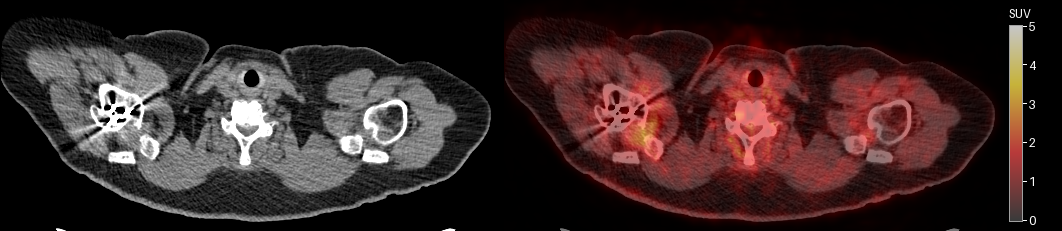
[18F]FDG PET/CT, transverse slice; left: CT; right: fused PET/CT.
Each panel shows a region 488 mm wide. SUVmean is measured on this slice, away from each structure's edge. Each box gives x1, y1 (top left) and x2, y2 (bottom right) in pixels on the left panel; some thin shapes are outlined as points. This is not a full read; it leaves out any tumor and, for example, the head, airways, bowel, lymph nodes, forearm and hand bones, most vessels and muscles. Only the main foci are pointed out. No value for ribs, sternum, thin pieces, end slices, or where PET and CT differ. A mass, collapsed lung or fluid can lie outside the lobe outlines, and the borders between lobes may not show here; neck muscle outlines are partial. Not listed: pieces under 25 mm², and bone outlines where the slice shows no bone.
The slice passes through the middle of the neck.
[{"structure": "right lobe of the thyroid", "location": "x1=228 y1=74 x2=235 y2=82"}, {"structure": "left paraspinal muscles (part)", "location": "x1=252 y1=138 x2=277 y2=164", "uptake": "mean SUV 1.6"}, {"structure": "right paraspinal muscles (part)", "location": "x1=208 y1=132 x2=236 y2=161", "uptake": "mean SUV 1.4"}, {"structure": "left clavicle", "location": "x1=339 y1=135 x2=361 y2=152", "uptake": "mean SUV 1.1"}, {"structure": "right clavicle", "location": "x1=141 y1=135 x2=159 y2=157", "uptake": "mean SUV 1.8"}, {"structure": "left humerus", "location": "x1=364 y1=99 x2=407 y2=146", "uptake": "mean SUV 0.8"}, {"structure": "right humerus", "location": "x1=97 y1=85 x2=144 y2=129", "uptake": "mean SUV 1.1"}, {"structure": "left scapula", "location": "x1=360 y1=131 x2=387 y2=162", "uptake": "mean SUV 0.5"}, {"structure": "right scapula", "location": "x1=109 y1=151 x2=134 y2=162"}, {"structure": "cervical vertebra", "location": "outline 237,105 246,114 258,106 261,112 265,112 262,121 266,125 276,122 268,136 255,137 248,145 248,164 240,162 238,138 221,125 221,118 232,121 232,111"}]